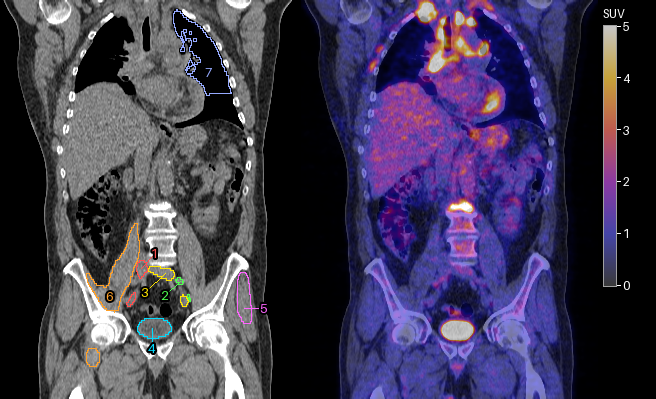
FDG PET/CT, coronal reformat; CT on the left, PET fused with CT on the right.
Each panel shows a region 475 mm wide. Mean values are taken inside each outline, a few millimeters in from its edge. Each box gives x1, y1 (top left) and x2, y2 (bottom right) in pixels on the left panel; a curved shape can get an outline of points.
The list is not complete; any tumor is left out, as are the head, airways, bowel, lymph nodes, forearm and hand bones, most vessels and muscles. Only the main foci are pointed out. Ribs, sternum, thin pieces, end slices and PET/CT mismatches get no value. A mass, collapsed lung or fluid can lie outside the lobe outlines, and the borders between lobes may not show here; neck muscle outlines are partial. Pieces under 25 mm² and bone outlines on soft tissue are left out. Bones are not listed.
The plane lies in the middle of the trunk.
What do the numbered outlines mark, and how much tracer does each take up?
1: right iliac or femoral vein, SUVmean 1.1
2: left iliac artery
3: left iliac vein, SUVmean 1.4
4: urinary bladder, peak above SUV 5, the top of the scale
5: left gluteus medius, SUVmean 0.9
6: right iliopsoas, SUVmean 0.8
7: left upper lobe, SUVmean 0.6
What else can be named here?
Left adrenal gland: x1=178 y1=165 x2=181 y2=173 and x1=181 y1=178 x2=184 y2=181
Liver: x1=63 y1=82 x2=142 y2=199 and x1=149 y1=127 x2=158 y2=145; SUVmean 1.9
Left lower lobe: outline 210,94 231,94 232,106 242,128 217,115 203,119 198,123 176,126 193,120 198,116 204,110 205,97; SUVmean 0.5
Right lower lobe: x1=120 y1=82 x2=133 y2=93
Right middle lobe: x1=75 y1=66 x2=126 y2=91; SUVmean 0.5
Right upper lobe: x1=80 y1=17 x2=132 y2=68; SUVmean 0.5
Pancreas: x1=192 y1=159 x2=199 y2=164
Spleen: x1=229 y1=146 x2=237 y2=156
Stomach: x1=178 y1=126 x2=206 y2=154; SUVmean 2.3
Myocardium: x1=178 y1=90 x2=203 y2=113; peak above SUV 5, the top of the scale
Left atrium: x1=138 y1=75 x2=177 y2=108; SUVmean 1.8
Aorta: x1=157 y1=155 x2=173 y2=194 and x1=158 y1=30 x2=175 y2=44; SUVmean 1.8
Right iliac artery: x1=131 y1=277 x2=140 y2=284 and x1=123 y1=296 x2=129 y2=301
Inferior vena cava: x1=133 y1=111 x2=151 y2=188; SUVmean 1.4
Pulmonary artery: x1=123 y1=58 x2=151 y2=74 and x1=164 y1=52 x2=179 y2=65; SUVmean 1.0
Right gluteus medius: x1=56 y1=285 x2=71 y2=323; SUVmean 0.8
Left gluteus minimus: x1=225 y1=285 x2=239 y2=329; SUVmean 1.0
Right gluteus minimus: x1=71 y1=279 x2=83 y2=319; SUVmean 1.0
Left iliopsoas: x1=177 y1=215 x2=226 y2=308 and x1=215 y1=358 x2=224 y2=372; SUVmean 0.9
Increased uptake in the chest, near the midline, next to the pulmonary artery covers x1=127 y1=11 x2=175 y2=72 (peak above SUV 5, the top of the scale). There is a focus of increased uptake in the chest, right of the midline, next to the right upper lobe (peak above SUV 5, the top of the scale), at x1=112 y1=0 x2=136 y2=23. Focal uptake at the edge of the spine, at x1=148 y1=202 x2=171 y2=211: peak above SUV 5, the top of the scale. There is a focus of increased uptake in the chest, left of the midline, next to the left upper lobe and the pulmonary artery (peak above SUV 5, the top of the scale), at x1=175 y1=41 x2=187 y2=55. A focus of increased uptake lies in the chest, right of the midline, next to a right rib, at x1=68 y1=60 x2=74 y2=70; peak SUV 3.6 in this picture. A focus of increased uptake lies in the lower neck or upper chest, left of the midline, next to a left rib, at x1=168 y1=0 x2=191 y2=10; peak SUV 3.5 in this picture. At the edge of a vertebra, degenerative change or muscle can take up FDG; infection, inflammation or a tumor can look the same.